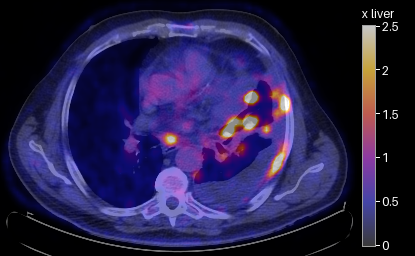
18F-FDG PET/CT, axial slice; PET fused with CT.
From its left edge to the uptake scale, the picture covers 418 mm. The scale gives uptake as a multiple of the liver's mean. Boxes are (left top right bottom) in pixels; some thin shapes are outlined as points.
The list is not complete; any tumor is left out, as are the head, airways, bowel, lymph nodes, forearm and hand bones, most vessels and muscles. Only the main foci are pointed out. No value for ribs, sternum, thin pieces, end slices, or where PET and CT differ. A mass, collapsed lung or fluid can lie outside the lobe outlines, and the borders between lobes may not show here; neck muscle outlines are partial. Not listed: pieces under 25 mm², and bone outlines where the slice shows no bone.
Thoracic level.
[{"structure": "lower lobe of the right lung", "location": "(79 148 162 207)", "uptake": "about 0.4 x liver"}, {"structure": "middle lobe of the right lung", "location": "(69 69 137 150)", "uptake": "about 0.4 x liver"}, {"structure": "upper lobe of the right lung", "location": "(78 40 154 90) and (69 126 108 164)", "uptake": "about 0.2 x liver"}, {"structure": "heart muscle", "location": "(205 75 228 99)"}, {"structure": "left atrium", "location": "(174 111 196 128)"}, {"structure": "right atrium", "location": "(138 71 148 90)"}, {"structure": "right ventricle", "location": "(166 49 212 82)", "uptake": "about 0.6 x liver"}, {"structure": "aorta", "location": "(150 75 183 100) and (175 146 202 171)", "uptake": "about 0.8 x liver"}, {"structure": "left paraspinal muscles", "location": "(177 216 212 230)", "uptake": "about 0.4 x liver"}, {"structure": "right paraspinal muscles", "location": "(134 215 167 228)", "uptake": "about 0.4 x liver"}, {"structure": "left scapula", "location": "outline 320,163 322,164 321,169 314,172 307,172 301,178 294,190 278,199 274,199 275,196 293,188 301,175 308,168"}, {"structure": "right scapula", "location": "outline 31,141 41,147 54,169 71,183 67,183 51,171 45,158 30,146"}, {"structure": "sternum", "location": "(167 24 198 36)"}, {"structure": "vertebrae (parts of two levels)", "location": "(162 168 186 189) and outline 160,174 161,189 168,194 183,189 184,203 200,217 195,218 183,212 174,215 160,212 145,218 144,213 160,201 160,192 155,185 and (169 215 175 224)"}, {"structure": "right ribs", "location": "(86 39 115 60) and (62 83 74 130) and outline 70,162 74,164 85,183 84,188 86,195 77,185 69,170 68,163 and outline 156,196 158,197 156,203 151,203 142,212 136,214 115,215 104,211 109,208 129,209 142,206"}, {"structure": "left ribs", "location": "(248 37 268 55) and (282 97 293 161) and (247 188 270 211) and outline 187,193 201,205 223,213 227,217 204,215 186,201"}]
A focus of increased uptake lies in the chest, left of the midline, at (243 90 259 104); peak above the display maximum of 2.5 x liver. There is a focus of increased uptake in the chest, left of the midline, next to a left rib (peak above the display maximum of 2.5 x liver), at (270 89 290 116). There is a focus of increased uptake in the chest, left of the midline (peak above the display maximum of 2.5 x liver), at (219 115 258 138). A focus of increased uptake lies in the chest, left of the midline, next to a left rib, at (267 145 283 176); peak above the display maximum of 2.5 x liver. There is a focus of increased uptake in the chest, near the midline (peak above the display maximum of 2.5 x liver), at (164 133 177 145). There is a focus of increased uptake in the chest, left of the midline (up to 2.4 x liver), at (263 124 269 133).